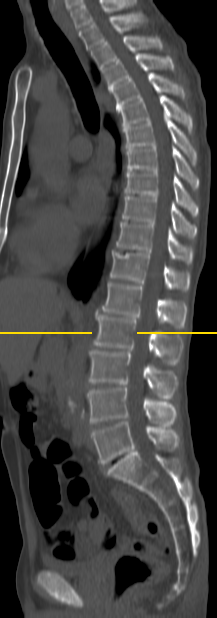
Sagittal CT along the spine; the yellow line, broken over the vertebra, marks the level of the next picture.
Level: L2.
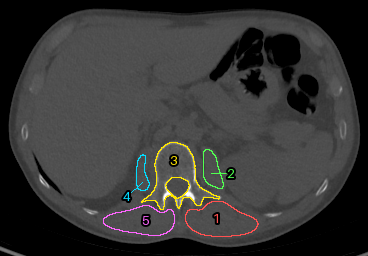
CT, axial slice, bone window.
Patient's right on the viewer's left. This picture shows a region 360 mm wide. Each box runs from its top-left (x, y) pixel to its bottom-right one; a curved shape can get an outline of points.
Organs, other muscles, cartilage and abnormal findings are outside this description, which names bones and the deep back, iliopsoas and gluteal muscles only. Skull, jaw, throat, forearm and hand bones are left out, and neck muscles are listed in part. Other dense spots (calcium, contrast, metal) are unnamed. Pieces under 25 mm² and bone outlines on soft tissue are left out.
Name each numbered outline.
1: left deep back muscles
2: left psoas
3: L2 vertebra
4: right psoas
5: right deep back muscles
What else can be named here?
Left 10th rib: (340, 121) to (346, 138)
Left 11th rib: (316, 180) to (327, 195)
Left 12th rib: (265, 213) to (280, 216)
Right 10th rib: (22, 124) to (27, 139)
Right 11th rib: (39, 175) to (48, 187)
Right 12th rib: (84, 209) to (96, 214)